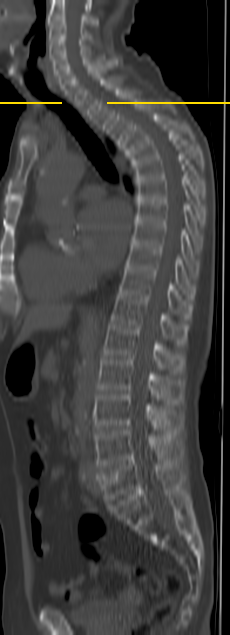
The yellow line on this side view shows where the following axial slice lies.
The line runs through the body of T1.
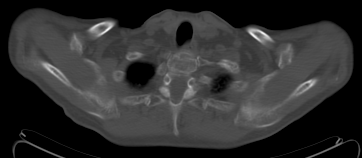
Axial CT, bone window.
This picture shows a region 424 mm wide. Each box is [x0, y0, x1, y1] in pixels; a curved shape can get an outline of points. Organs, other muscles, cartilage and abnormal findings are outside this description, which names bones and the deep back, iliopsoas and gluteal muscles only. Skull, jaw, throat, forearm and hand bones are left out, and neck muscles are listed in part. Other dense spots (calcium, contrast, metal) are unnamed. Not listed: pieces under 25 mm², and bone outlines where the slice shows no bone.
Part of C7 at [178, 51, 192, 55]. T1 vertebra at [167, 55, 196, 74]. Part of T2: [181, 78, 202, 101] and [160, 72, 173, 96]. The part of T3 is at [147, 94, 165, 106] and [189, 98, 206, 108] and [168, 101, 181, 134]. The left 1st rib is at outline 199,57 208,62 217,63 222,59 227,60 235,63 238,70 232,72 215,64 199,65 197,63. The left 2nd rib is at [230, 81, 245, 91] and [199, 76, 209, 83]. Left 3rd rib: [203, 98, 232, 109]. Right 1st rib at [126, 52, 141, 60]. The right 2nd rib is at [115, 71, 124, 81] and [158, 63, 167, 75]. Right 3rd rib at [123, 94, 150, 104]. Left clavicle at [249, 28, 273, 46]. Right clavicle at [87, 22, 112, 38]. Left scapula at outline 272,73 276,76 266,83 263,92 267,107 281,103 300,84 314,77 318,79 318,83 277,109 272,116 275,120 273,123 257,126 246,120 244,124 237,124 236,116 242,101 260,79 and [279, 45, 293, 66]. Right scapula at outline 32,52 60,70 74,87 83,91 94,79 95,72 88,60 100,65 107,74 109,89 115,96 117,116 106,119 89,112 89,104 77,92 48,72 33,68 27,63 and [68, 33, 83, 52]. The left deep back muscles are at [180, 106, 203, 128]. The right deep back muscles are at [149, 104, 170, 127].